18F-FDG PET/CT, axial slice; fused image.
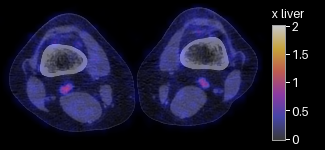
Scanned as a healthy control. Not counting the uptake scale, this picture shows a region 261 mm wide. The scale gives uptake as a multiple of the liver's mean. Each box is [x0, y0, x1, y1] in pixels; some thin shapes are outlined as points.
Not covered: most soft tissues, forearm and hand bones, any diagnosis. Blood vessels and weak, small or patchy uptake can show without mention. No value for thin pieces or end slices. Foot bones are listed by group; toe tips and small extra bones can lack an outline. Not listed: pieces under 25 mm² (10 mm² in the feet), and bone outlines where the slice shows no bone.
The slice passes through the thighs.
| Structure | Location | Uptake |
|---|---|---|
| left femur | [179, 37, 228, 69] | mean uptake 0.1 times the liver's |
| right femur | [40, 44, 87, 76] | mean uptake 0.1 times the liver's |